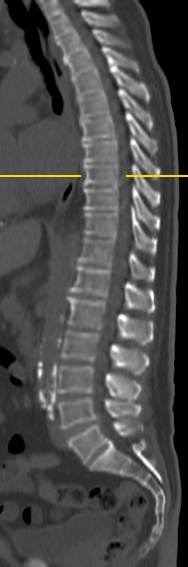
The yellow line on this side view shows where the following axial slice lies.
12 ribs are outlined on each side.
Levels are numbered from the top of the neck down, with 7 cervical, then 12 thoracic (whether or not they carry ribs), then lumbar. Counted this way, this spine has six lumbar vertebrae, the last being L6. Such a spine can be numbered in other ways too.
The slice is at T9.
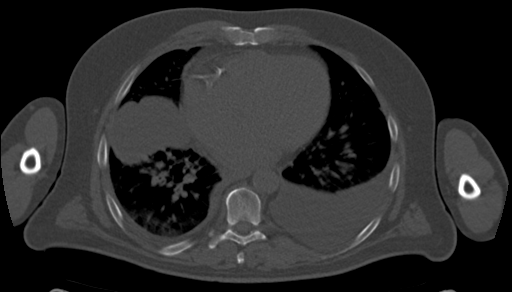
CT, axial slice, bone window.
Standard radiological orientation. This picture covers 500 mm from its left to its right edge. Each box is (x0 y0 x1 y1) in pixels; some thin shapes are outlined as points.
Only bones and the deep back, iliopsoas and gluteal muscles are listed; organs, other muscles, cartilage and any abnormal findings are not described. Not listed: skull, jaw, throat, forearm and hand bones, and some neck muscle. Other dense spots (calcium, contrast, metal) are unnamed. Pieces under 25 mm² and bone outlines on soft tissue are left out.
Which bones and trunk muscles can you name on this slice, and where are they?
[{"structure": "part of T8", "location": "(237 251 243 263)"}, {"structure": "T9 vertebra", "location": "(226 188 259 226) and (209 228 265 247)"}, {"structure": "left 6th rib", "location": "(355 65 374 86)"}, {"structure": "left 7th rib", "location": "(388 116 396 141)"}, {"structure": "left 8th rib", "location": "(389 165 399 192)"}, {"structure": "left 9th rib", "location": "(340 218 379 252)"}, {"structure": "right 6th rib", "location": "(115 70 136 103)"}, {"structure": "right 7th rib", "location": "(98 136 106 167)"}, {"structure": "right 8th rib", "location": "(107 194 123 229)"}, {"structure": "right 9th rib", "location": "(160 241 193 255)"}, {"structure": "sternum", "location": "(232 28 260 44)"}, {"structure": "left humerus", "location": "(458 173 480 200)"}, {"structure": "right humerus", "location": "(20 147 40 175)"}, {"structure": "left deep back muscles", "location": "(248 242 293 266)"}, {"structure": "right deep back muscles", "location": "(191 242 236 264)"}]